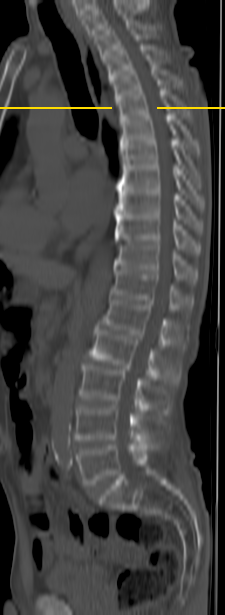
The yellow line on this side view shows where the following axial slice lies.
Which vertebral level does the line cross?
The line crosses the T5 vertebral body.
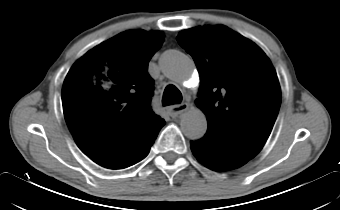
Transverse CT slice, soft-tissue window.
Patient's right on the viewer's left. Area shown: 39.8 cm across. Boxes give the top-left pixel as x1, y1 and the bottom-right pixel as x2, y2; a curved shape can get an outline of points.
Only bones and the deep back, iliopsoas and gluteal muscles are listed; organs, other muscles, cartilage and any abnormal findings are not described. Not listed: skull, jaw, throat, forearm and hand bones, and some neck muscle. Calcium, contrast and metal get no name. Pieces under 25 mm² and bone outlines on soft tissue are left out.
The T5 vertebra is at x1=155 y1=125 x2=185 y2=154 and x1=155 y1=161 x2=187 y2=183. Part of T6 at x1=139 y1=169 x2=150 y2=177 and x1=155 y1=157 x2=164 y2=163 and x1=175 y1=158 x2=184 y2=163. Left 3rd rib: x1=246 y1=34 x2=269 y2=54. The left 4th rib is at x1=277 y1=69 x2=287 y2=91. The left 5th rib is at outline 278,119 281,122 278,135 269,151 263,156 263,148. The left 6th rib is at outline 187,153 199,166 209,172 227,176 216,180 208,178 188,160 185,155. Right 3rd rib: x1=79 y1=40 x2=99 y2=54. Right 4th rib at x1=55 y1=67 x2=67 y2=82. Right 5th rib at x1=54 y1=97 x2=62 y2=118. Right 6th rib: outline 69,147 74,152 76,147 94,164 108,170 137,165 151,150 155,155 133,175 102,178 79,162. Sternum: x1=157 y1=16 x2=186 y2=30. Left scapula at outline 299,129 306,129 309,134 293,144 287,157 245,183 247,177 283,158. The right scapula is at outline 31,124 38,124 43,128 48,148 55,155 68,165 78,167 89,174 94,184 89,183 80,171 64,164 51,154 47,149 45,139 28,130 28,126. Left deep back muscles at x1=175 y1=171 x2=200 y2=187. Right deep back muscles: x1=139 y1=171 x2=166 y2=188.